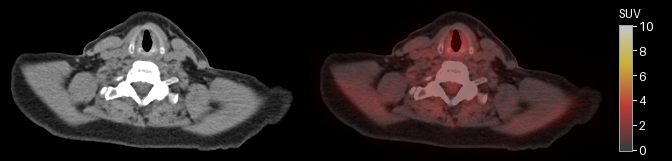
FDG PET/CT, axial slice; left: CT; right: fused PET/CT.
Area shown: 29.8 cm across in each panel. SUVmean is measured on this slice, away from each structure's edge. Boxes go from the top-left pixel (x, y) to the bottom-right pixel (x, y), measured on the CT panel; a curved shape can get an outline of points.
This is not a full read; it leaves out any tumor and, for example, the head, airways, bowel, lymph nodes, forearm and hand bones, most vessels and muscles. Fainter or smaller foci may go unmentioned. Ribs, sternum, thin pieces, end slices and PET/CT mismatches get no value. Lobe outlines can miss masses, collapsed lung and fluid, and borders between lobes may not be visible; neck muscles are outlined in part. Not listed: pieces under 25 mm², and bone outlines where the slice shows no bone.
The slice passes through the lower neck.
Left deep back muscles (part) (146, 101) to (174, 125): SUVmean 1.3. The right deep back muscles (part) are at (107, 98) to (134, 120), SUVmean 1.5. Vertebrae (parts of three levels) at (133, 61) to (157, 69) and (119, 67) to (177, 105) and (115, 76) to (121, 80) and (106, 86) to (121, 98) and (169, 93) to (177, 101).